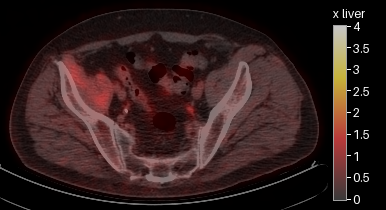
18F-FDG PET/CT, axial view; fused image.
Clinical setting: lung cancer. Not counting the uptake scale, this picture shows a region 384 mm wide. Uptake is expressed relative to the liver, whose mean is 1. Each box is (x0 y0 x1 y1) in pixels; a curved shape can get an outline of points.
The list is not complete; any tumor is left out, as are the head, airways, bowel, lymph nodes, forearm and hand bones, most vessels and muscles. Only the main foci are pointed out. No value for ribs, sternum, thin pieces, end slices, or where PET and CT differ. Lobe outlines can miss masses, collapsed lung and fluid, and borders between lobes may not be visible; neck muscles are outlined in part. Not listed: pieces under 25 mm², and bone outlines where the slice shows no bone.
Pelvis.
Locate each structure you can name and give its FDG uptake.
Left iliac artery at (198 82 202 87). Right iliac artery: (114 85 119 91). The left iliac vein is at (191 86 201 98). Right iliac vein: (118 90 125 100). Left gluteus maximus, outline 287,125 294,128 293,138 287,146 248,161 220,176 204,177 215,163 241,142 265,130, mean uptake 0.3 times the liver's. The right gluteus maximus is at (32 129 117 178), mean uptake 0.3 times the liver's. Left gluteus medius, (234 65 297 138), mean uptake 0.3 times the liver's. Right gluteus medius outline 39,78 44,80 49,102 78,127 89,138 89,142 36,125 29,120 28,98 33,84: mean uptake 0.4 times the liver's. Left gluteus minimus outline 258,64 268,67 265,94 244,117 235,121 234,116 253,91 254,69: mean uptake 0.3 times the liver's. The right gluteus minimus is at outline 50,69 56,76 64,101 81,123 62,111 51,97 45,80, mean uptake 0.3 times the liver's. Left iliopsoas, outline 246,47 252,50 251,56 239,62 222,97 216,103 210,103 204,90 206,77 220,69 237,51, mean uptake 0.3 times the liver's. The right iliopsoas is at (66 59 111 112), mean uptake 1.0 times the liver's. Left ilium outline 241,62 248,66 251,82 249,95 230,120 213,155 200,167 202,128 213,108 232,85: mean uptake 0.4 times the liver's. Right ilium, outline 55,60 66,68 80,98 112,122 121,163 118,170 102,155 87,125 64,101, mean uptake 0.5 times the liver's. The sacrum is at outline 115,125 129,135 128,144 135,156 153,159 175,158 186,153 196,144 200,130 199,165 187,177 162,182 147,179 145,176 149,173 149,168 142,165 141,176 131,179 130,173 124,170 114,133, mean uptake 0.3 times the liver's.